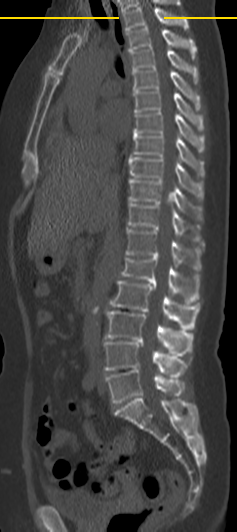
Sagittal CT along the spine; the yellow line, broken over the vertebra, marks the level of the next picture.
The slice is at T2.
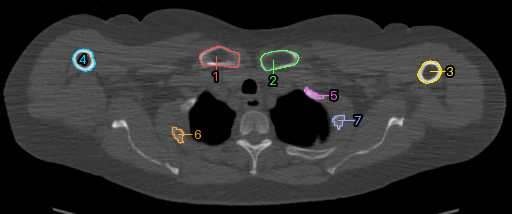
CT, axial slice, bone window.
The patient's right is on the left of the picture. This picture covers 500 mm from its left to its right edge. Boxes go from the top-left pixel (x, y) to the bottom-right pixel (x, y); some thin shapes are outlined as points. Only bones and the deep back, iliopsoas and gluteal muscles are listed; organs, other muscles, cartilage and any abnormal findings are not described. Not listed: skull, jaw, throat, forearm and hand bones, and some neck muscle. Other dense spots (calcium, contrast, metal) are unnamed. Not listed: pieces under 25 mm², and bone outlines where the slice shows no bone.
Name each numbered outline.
1: right clavicle
2: left clavicle
3: left humerus
4: right humerus
5: left 1st rib
6: right 2nd rib
7: left 2nd rib
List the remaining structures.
T2 vertebra: (240, 110) to (268, 134) and outline (240, 139) (252, 146) (257, 146) (263, 141) (264, 143) (270, 141) (271, 143) (257, 153) (256, 166) (254, 167) (256, 172) (254, 174) (251, 172) (254, 166) (252, 156) (247, 149) (238, 145) (237, 141)
Left 3rd rib: (286, 146) to (336, 158)
Right 1st rib: (181, 98) to (194, 111)
Left scapula: outline (392, 116) (402, 117) (402, 124) (390, 127) (379, 145) (365, 153) (353, 154) (343, 160) (351, 154) (368, 149) (377, 143) and (328, 163) to (340, 172)
Right scapula: (112, 118) to (161, 164) and (165, 163) to (178, 173)
Left deep back muscles: (260, 149) to (285, 171)
Right deep back muscles: (220, 149) to (250, 171)